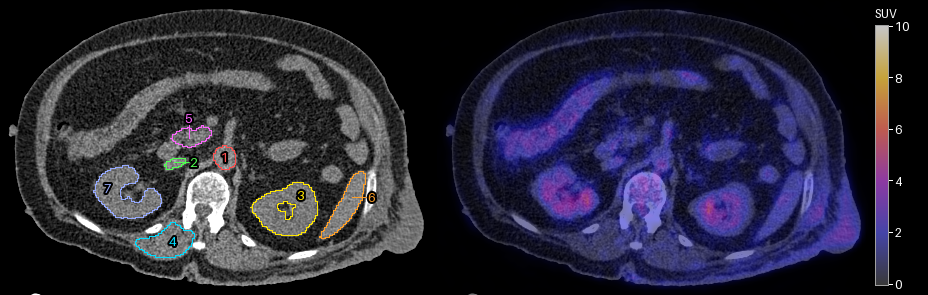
FDG PET/CT, axial view; CT on the left, PET fused with CT on the right.
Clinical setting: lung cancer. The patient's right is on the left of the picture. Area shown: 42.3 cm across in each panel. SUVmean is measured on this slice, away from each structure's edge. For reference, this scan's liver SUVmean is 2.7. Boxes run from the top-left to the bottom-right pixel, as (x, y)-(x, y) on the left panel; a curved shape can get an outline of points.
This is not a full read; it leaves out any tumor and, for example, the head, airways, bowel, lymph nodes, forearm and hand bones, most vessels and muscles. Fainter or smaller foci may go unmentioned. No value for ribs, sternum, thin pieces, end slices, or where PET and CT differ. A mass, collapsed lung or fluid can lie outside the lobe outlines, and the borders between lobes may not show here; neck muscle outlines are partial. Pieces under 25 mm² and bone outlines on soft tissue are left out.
The slice passes through the abdomen.
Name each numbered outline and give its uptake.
1: aorta, SUVmean about 2.2, below the liver
2: inferior vena cava
3: left kidney, SUVmean about 2.6, similar to the liver
4: right deep back muscles, SUVmean about 1.0
5: pancreas, SUVmean about 1.6, below the liver
6: spleen, SUVmean about 2.0, below the liver
7: right kidney, SUVmean about 3.0, similar to the liver
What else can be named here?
Left adrenal gland: (250, 173)-(254, 180)
Left deep back muscles: (207, 230)-(263, 267); SUVmean about 1.1
Vertebrae (parts of two levels): (182, 171)-(228, 232) and (193, 242)-(203, 249); SUVmean about 2.5
Right ribs: (75, 214)-(100, 230) and (145, 224)-(160, 232)
Left ribs: (364, 172)-(375, 210) and (242, 236)-(255, 246) and (290, 250)-(317, 258)
Increased uptake in or close to the left kidney lies at (269, 202)-(275, 214); peak SUV 5.1 in this picture. On PET there is increased uptake at (144, 193)-(152, 206), in or next to the right kidney (peak SUV 4.8 in this picture).